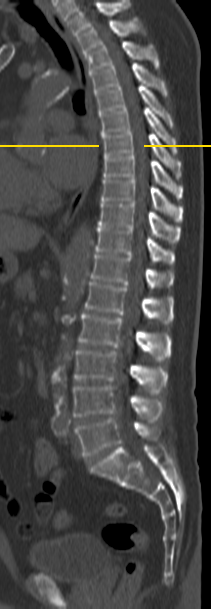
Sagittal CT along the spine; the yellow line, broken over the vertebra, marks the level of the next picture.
Level: T7.
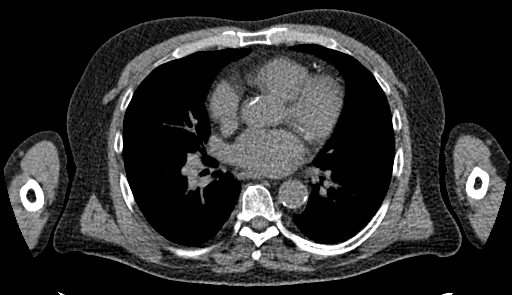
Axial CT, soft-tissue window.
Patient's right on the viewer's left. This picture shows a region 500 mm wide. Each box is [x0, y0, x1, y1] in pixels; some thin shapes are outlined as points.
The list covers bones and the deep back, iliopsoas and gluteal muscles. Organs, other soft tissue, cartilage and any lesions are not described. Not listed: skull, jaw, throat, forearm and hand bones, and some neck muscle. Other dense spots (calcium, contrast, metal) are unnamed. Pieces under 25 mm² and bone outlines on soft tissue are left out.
On this slice:
Part of T6: [252, 250, 259, 259]
T7: [241, 186, 274, 220] and [240, 227, 277, 245]
Left rib 4: [341, 49, 350, 54]
Left rib 5: [375, 73, 388, 92]
Left rib 6: [392, 112, 400, 129]
Left rib 7: [392, 150, 402, 175]
Left rib 8: outline 386,204 382,219 362,242 347,251 333,254 302,248 277,224 279,218 291,235 320,246 337,246 364,230
Right rib 4: [157, 56, 168, 65]
Right rib 5: [121, 90, 131, 109]
Right rib 6: [115, 133, 122, 152]
Right rib 7: [121, 176, 133, 211]
Right rib 8: [180, 250, 202, 254]
Sternum: [236, 30, 272, 45]
Left humerus: [466, 167, 488, 198]
Right humerus: [20, 179, 43, 210]
Left paraspinal muscles: [263, 240, 303, 263]
Right paraspinal muscles: [217, 240, 251, 263]